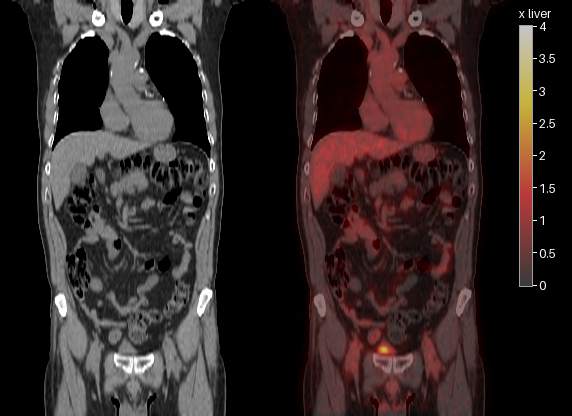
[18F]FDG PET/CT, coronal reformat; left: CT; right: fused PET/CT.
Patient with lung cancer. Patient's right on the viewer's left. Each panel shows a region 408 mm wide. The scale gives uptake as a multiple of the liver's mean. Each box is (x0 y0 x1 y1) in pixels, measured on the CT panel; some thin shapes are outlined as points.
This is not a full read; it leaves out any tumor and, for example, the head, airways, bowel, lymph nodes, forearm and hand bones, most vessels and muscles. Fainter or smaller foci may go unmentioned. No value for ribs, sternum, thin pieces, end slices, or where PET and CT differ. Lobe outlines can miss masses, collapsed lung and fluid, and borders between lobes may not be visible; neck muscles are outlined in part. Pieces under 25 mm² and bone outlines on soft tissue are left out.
The plane lies in the middle of the trunk.
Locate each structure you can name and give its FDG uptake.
| Structure | Location | Uptake |
|---|---|---|
| urinary bladder | (119 341 135 356) | peak uptake 3.0 times the liver's mean |
| gallbladder | (70 163 85 184) | mean uptake 0.5 times the liver's |
| liver | outline 73,131 109,131 110,134 116,134 117,138 125,138 126,141 138,141 139,144 148,144 148,146 145,146 144,149 137,149 136,152 130,152 129,155 124,155 123,159 114,159 113,155 105,152 104,155 95,155 92,165 84,165 83,162 77,162 69,172 68,193 63,197 61,205 56,209 50,180 53,150 59,141 67,138 68,134 72,134 | here 1.0 times the whole liver's mean |
| left lower lobe | (173 125 209 155) | mean uptake 0.2 times the liver's |
| right lower lobe | outline 73,125 101,125 101,127 96,127 95,130 69,130 68,133 63,134 63,137 56,140 53,146 56,131 65,131 66,128 72,128 | - |
| right middle lobe | (56 88 105 130) | mean uptake 0.2 times the liver's |
| left upper lobe | (146 34 204 130) | mean uptake 0.2 times the liver's |
| right upper lobe | (59 38 108 90) | mean uptake 0.2 times the liver's |
| pancreas | (111 172 146 196) | - |
| stomach | (153 144 175 162) | mean uptake 0.6 times the liver's |
| left thyroid lobe | (129 0 143 27) | mean uptake 0.4 times the liver's |
| right thyroid lobe | (111 0 121 21) | mean uptake 0.4 times the liver's |
| myocardium | outline 143,100 160,100 170,109 173,116 173,130 165,140 140,140 139,137 136,137 132,127 132,119 137,130 141,131 142,134 147,134 148,138 159,138 160,134 167,130 169,124 162,108 159,108 158,105 146,105 | - |
| right atrium | (99 94 129 130) | mean uptake 0.7 times the liver's |
| left ventricle | (131 103 168 137) | mean uptake 0.8 times the liver's |
| aorta | (111 50 138 112) | mean uptake 0.8 times the liver's |
| left external iliac or femoral artery | outline 165,335 168,335 172,341 174,349 176,350 176,356 179,360 179,365 177,365 175,357 171,356 168,344 165,340 | - |
| right external iliac or femoral artery | (86 338 97 368) | - |
| left external iliac or femoral vein | (163 344 173 365) | - |
| right femoral vein | (92 347 100 368) | - |
| portal and splenic vein | (99 156 102 159) | - |
| pulmonary artery | (132 72 146 90) | mean uptake 0.8 times the liver's |
| left iliopsoas | (176 303 197 359) | mean uptake 0.3 times the liver's |
| right iliopsoas | (65 313 87 359) | mean uptake 0.3 times the liver's |
| left pubic bone | (133 357 153 374) | mean uptake 0.4 times the liver's |
| left ilium | (197 288 211 315) | mean uptake 0.3 times the liver's |
| right pubic bone | (114 353 132 371) | mean uptake 0.5 times the liver's |
| right ilium | (55 294 66 315) | mean uptake 0.4 times the liver's |
| left clavicle | (150 13 162 27) | - |
| right clavicle | (92 13 103 27) | - |
| right ribs | (82 31 93 37) and (70 44 74 52) and (57 59 62 68) and (53 78 58 83) and (54 94 58 102) and (53 113 57 124) and (49 134 52 146) and (45 163 49 174) and (45 188 50 199) | - |
| left ribs | (160 31 173 37) and (182 41 189 46) and (193 56 199 65) and (199 72 203 80) and (202 91 206 102) and (204 109 208 121) and (208 134 212 143) and (210 160 214 171) and (210 185 214 196) | - |